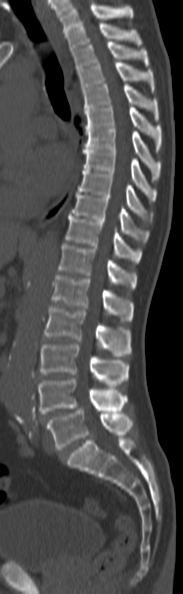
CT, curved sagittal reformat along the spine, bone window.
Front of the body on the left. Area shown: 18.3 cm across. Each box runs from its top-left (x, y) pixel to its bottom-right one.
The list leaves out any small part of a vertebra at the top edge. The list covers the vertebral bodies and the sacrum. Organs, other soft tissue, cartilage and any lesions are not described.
Vertebral levels from the top down:
- C7: (53, 0) to (69, 12) (cut by the top edge)
- T1: (62, 11) to (78, 29)
- T2: (68, 30) to (86, 47)
- T3: (73, 48) to (95, 66)
- T4: (79, 66) to (103, 86)
- T5: (84, 87) to (109, 107)
- T6: (87, 108) to (113, 128)
- T7: (87, 129) to (114, 149)
- T8: (87, 152) to (114, 170)
- T9: (81, 174) to (112, 194)
- T10: (74, 195) to (107, 218)
- T11: (68, 219) to (100, 243)
- T12: (60, 246) to (93, 272)
- L1: (54, 276) to (87, 305)
- L2: (46, 309) to (83, 337)
- L3: (40, 345) to (77, 371)
- L4: (39, 381) to (75, 410)
- L5: (49, 411) to (86, 447)
- Sacrum and coccyx: (68, 438) to (159, 584)